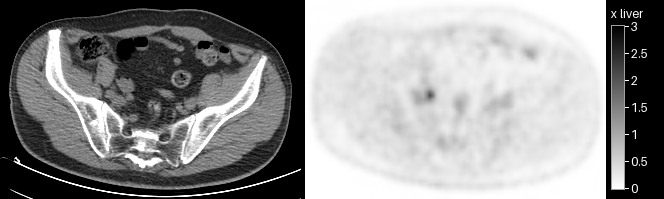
[18F]FDG PET/CT, transverse slice; left: CT; right: PET, darker meaning more uptake.
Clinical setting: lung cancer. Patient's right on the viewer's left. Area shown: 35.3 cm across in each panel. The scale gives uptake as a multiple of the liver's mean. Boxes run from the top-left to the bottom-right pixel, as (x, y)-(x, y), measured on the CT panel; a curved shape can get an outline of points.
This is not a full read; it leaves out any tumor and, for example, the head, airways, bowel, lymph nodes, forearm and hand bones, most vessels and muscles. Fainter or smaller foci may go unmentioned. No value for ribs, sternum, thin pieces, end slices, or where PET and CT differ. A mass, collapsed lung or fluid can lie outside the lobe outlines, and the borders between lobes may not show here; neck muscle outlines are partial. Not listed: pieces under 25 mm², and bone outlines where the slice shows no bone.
Pelvis.
[{"structure": "left iliac artery", "location": "(196, 95)-(202, 101)"}, {"structure": "right iliac artery", "location": "(106, 90)-(114, 97)"}, {"structure": "left iliac vein", "location": "(184, 98)-(195, 109)"}, {"structure": "right iliac vein", "location": "(113, 96)-(123, 104)"}, {"structure": "left deep back muscles", "location": "(155, 165)-(169, 173)"}, {"structure": "right deep back muscles", "location": "(115, 157)-(135, 168)"}, {"structure": "left gluteus maximus", "location": "(183, 143)-(250, 173)", "uptake": "mean uptake 0.3 times the liver's"}, {"structure": "right gluteus maximus", "location": "outline (46, 124) (77, 138) (107, 165) (86, 163) (59, 148) (47, 134) (44, 127)", "uptake": "mean uptake 0.3 times the liver's"}, {"structure": "left gluteus medius", "location": "outline (276, 82) (282, 90) (282, 108) (276, 125) (266, 137) (258, 140) (235, 139) (215, 146) (210, 145) (218, 133) (257, 110)", "uptake": "mean uptake 0.3 times the liver's"}, {"structure": "right gluteus medius", "location": "(17, 69)-(81, 134)", "uptake": "mean uptake 0.3 times the liver's"}, {"structure": "left gluteus minimus", "location": "outline (267, 67) (273, 72) (274, 80) (264, 102) (254, 111) (231, 121) (233, 116) (254, 101) (260, 88) (263, 70)", "uptake": "mean uptake 0.3 times the liver's"}, {"structure": "right gluteus minimus", "location": "outline (40, 45) (43, 45) (44, 76) (65, 103) (46, 92) (34, 78) (32, 62)"}, {"structure": "left iliopsoas", "location": "(199, 60)-(256, 106)", "uptake": "mean uptake 0.3 times the liver's"}, {"structure": "right iliopsoas", "location": "(61, 55)-(114, 97)", "uptake": "mean uptake 0.3 times the liver's"}, {"structure": "left ilium", "location": "outline (263, 56) (265, 61) (253, 101) (224, 121) (199, 152) (184, 163) (182, 156) (195, 116) (235, 97)", "uptake": "mean uptake 0.5 times the liver's"}, {"structure": "right ilium", "location": "outline (51, 30) (59, 31) (59, 70) (65, 83) (76, 93) (101, 102) (107, 146) (103, 157) (91, 146) (72, 104) (48, 80) (46, 60) (48, 33)", "uptake": "mean uptake 0.5 times the liver's"}, {"structure": "sacrum", "location": "(102, 106)-(191, 167)", "uptake": "mean uptake 0.5 times the liver's"}]